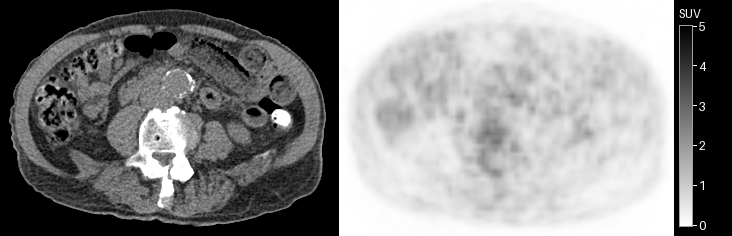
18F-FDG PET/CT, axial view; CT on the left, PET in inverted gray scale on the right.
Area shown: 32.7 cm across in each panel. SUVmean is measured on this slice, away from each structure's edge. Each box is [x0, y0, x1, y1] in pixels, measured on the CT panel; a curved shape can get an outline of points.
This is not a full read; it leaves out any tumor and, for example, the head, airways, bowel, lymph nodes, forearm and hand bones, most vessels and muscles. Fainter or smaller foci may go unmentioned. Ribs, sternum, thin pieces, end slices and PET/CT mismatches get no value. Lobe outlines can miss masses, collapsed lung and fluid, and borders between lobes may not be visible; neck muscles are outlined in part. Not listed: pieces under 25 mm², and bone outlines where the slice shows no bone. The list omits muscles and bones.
The slice passes through the abdomen.
[{"structure": "left kidney", "location": "[228, 124, 249, 143]"}, {"structure": "aorta", "location": "[164, 70, 195, 99]", "uptake": "SUVmean 1.4"}, {"structure": "inferior vena cava", "location": "[141, 85, 166, 107]", "uptake": "SUVmean 1.4"}]